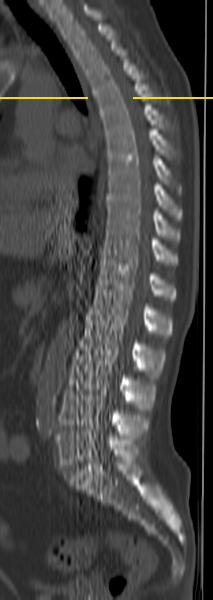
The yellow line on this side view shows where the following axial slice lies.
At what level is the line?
The line crosses the T5 vertebral body.
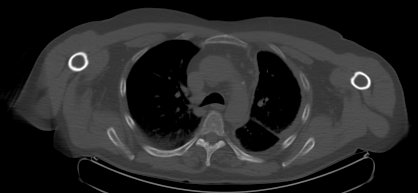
CT, axial slice, bone window.
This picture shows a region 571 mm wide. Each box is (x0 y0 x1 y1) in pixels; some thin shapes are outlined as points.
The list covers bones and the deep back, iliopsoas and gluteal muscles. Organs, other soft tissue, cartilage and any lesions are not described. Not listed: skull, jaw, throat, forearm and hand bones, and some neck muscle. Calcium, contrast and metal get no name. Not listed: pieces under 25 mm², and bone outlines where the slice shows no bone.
Labeled structures:
- T5: (200 112 223 135) and outline 197,141 207,143 210,146 223,142 224,145 218,147 211,153 208,161 209,164 207,165 207,152 203,146 196,144
- Part of T6: (198 139 204 142) and (215 141 222 144)
- Left rib 2: (270 45 284 57)
- Left rib 3: (300 73 308 89)
- Left rib 4: (302 104 309 122)
- Left rib 5: (282 134 295 148)
- Left rib 6: outline 226,137 244,153 264,160 262,162 252,162 240,159 226,141
- Right rib 3: (132 48 147 60)
- Right rib 4: (120 78 125 96)
- Right rib 5: (125 114 134 129)
- Right rib 6: outline 196,134 198,137 194,143 179,155 157,156 143,148 145,145 161,151 172,151 186,144
- Sternum: (205 34 244 45)
- Left humerus: (351 71 370 89)
- Right humerus: (68 52 88 71)
- Left scapula: outline 312,137 314,139 313,146 298,160 296,169 283,170 283,163 297,154
- Right scapula: outline 109,127 114,129 117,136 133,156 131,161 127,154 110,139 107,132
- Left paraspinal muscles: (213 149 238 166)
- Right paraspinal muscles: (184 147 205 166)